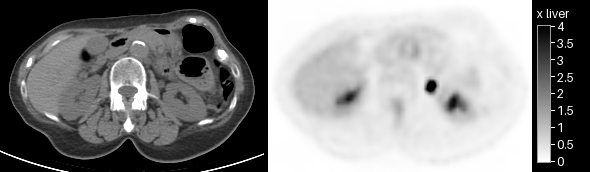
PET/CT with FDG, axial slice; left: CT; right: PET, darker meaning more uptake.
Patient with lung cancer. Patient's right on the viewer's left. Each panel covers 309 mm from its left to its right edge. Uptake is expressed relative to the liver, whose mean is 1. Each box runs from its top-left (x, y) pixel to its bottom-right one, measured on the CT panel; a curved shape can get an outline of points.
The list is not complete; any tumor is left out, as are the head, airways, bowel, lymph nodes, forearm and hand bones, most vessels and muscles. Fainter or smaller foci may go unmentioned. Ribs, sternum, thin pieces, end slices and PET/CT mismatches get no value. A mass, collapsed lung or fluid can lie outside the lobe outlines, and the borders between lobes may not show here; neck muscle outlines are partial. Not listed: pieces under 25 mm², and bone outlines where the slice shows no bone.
Abdomen.
The gallbladder is at (86, 36) to (104, 49). Left kidney (163, 82) to (206, 120): mean uptake 1.7 times the liver's. Right kidney at (61, 80) to (95, 107). Liver, (27, 36) to (89, 113), mean uptake on this slice 1.0 times the whole liver's mean. The stomach is at (180, 55) to (213, 86), mean uptake 0.6 times the liver's. Aorta (130, 41) to (148, 57): mean uptake 1.0 times the liver's. The inferior vena cava is at (105, 49) to (120, 58). Left deep back muscles (135, 106) to (175, 143): mean uptake 0.3 times the liver's. Right deep back muscles, (82, 108) to (121, 140), mean uptake 0.4 times the liver's. Left psoas at (150, 76) to (157, 92). The right psoas is at (100, 74) to (107, 94). Vertebrae (parts of two levels) (110, 58) to (153, 109) and (116, 100) to (122, 109) and (132, 100) to (139, 108) and (124, 119) to (132, 131): mean uptake 0.7 times the liver's. Right ribs at (21, 82) to (25, 96) and (45, 113) to (57, 120). The left ribs are at (232, 66) to (239, 76) and (230, 97) to (236, 109) and (199, 119) to (211, 124).
Increased uptake in or close to the left kidney lies at (157, 80) to (168, 93) and (178, 94) to (197, 111); highest among them: peak above 4 times the liver's mean, the top of the scale. Increased uptake in or close to the right kidney lies at (68, 88) to (90, 104); peak uptake 3.8 times the liver's mean.